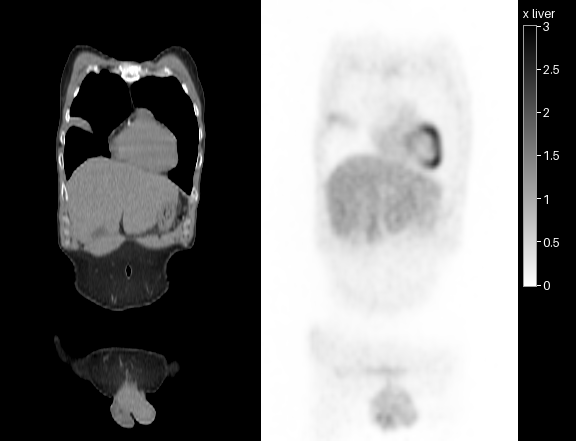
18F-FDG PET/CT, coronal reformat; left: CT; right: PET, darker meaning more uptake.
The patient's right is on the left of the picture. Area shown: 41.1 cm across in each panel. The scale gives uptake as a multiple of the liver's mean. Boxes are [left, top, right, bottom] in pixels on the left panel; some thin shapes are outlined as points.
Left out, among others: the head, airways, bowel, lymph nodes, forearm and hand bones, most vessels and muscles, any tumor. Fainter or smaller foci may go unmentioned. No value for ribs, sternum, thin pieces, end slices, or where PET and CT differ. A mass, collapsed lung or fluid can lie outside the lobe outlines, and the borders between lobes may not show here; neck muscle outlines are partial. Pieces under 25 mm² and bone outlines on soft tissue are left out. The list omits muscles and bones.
The plane lies in the front part of the trunk.
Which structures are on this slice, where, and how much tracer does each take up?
Gallbladder at [92, 225, 104, 240]. The liver is at [68, 156, 177, 243], here 1.0 times the whole liver's mean. The left lower lobe is at [180, 185, 191, 193]. Right lower lobe, [64, 128, 109, 177], mean uptake 0.1 times the liver's. Right middle lobe [84, 109, 123, 146]: mean uptake 0.2 times the liver's. The left upper lobe is at [132, 78, 197, 184], mean uptake 0.1 times the liver's. Right upper lobe, [71, 72, 129, 115], mean uptake 0.2 times the liver's. Stomach at [158, 200, 175, 230]. The myocardium is at outline 160,125 162,128 170,128 173,131 178,144 179,159 177,165 173,165 172,168 160,168 159,165 149,159 149,153 147,152 150,134, peak uptake 2.4 times the liver's mean. Left ventricle, [154, 134, 175, 165], mean uptake 0.9 times the liver's. The right ventricle is at [115, 109, 159, 168], mean uptake 0.7 times the liver's.